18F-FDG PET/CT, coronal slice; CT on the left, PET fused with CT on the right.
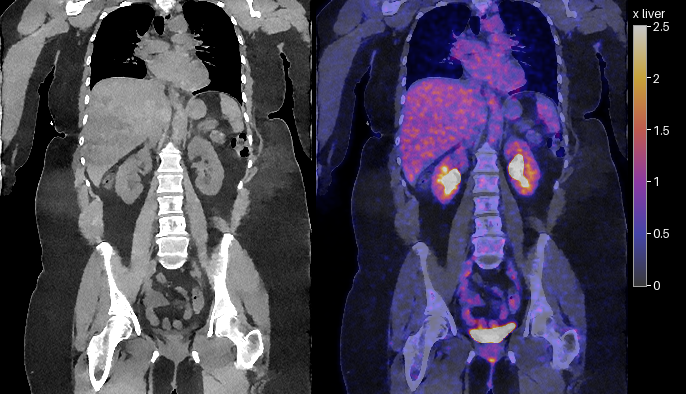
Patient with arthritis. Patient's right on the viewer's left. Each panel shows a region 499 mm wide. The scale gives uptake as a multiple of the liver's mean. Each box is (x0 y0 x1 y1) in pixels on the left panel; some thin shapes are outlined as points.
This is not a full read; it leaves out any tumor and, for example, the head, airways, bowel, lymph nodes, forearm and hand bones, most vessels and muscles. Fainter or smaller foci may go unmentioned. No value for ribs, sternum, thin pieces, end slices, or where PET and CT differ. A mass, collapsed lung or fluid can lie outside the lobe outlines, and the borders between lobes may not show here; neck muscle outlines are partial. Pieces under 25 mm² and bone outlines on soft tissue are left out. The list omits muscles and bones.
The plane lies in the middle of the trunk.
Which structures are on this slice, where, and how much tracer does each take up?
| Structure | Location | Uptake |
|---|---|---|
| left adrenal gland | (188 123 192 135) | - |
| urinary bladder | (168 331 179 338) and (184 329 189 332) | - |
| left kidney | (188 135 223 194) | mean uptake 1.6 times the liver's |
| right kidney | (115 148 151 203) | above 2.5 times the liver's mean, the top of the scale |
| liver | (85 76 170 184) | here 1.0 times the whole liver's mean |
| left lower lobe | (199 74 242 102) | mean uptake 0.2 times the liver's |
| right lower lobe | outline 143,65 145,72 141,77 137,75 105,75 97,79 90,87 91,73 95,71 115,68 139,69 | mean uptake 0.2 times the liver's |
| right middle lobe | (91 51 143 72) | mean uptake 0.2 times the liver's |
| left upper lobe | (183 1 240 79) | mean uptake 0.2 times the liver's |
| right upper lobe | (91 5 153 57) | mean uptake 0.2 times the liver's |
| pancreas | (200 119 217 132) | mean uptake 0.4 times the liver's |
| spleen | (221 94 243 132) | mean uptake 0.7 times the liver's |
| stomach | (186 99 206 118) | mean uptake 0.5 times the liver's |
| myocardium | (183 61 208 90) | mean uptake 0.8 times the liver's |
| left atrium | (149 50 191 84) | mean uptake 0.9 times the liver's |
| left ventricle | (185 68 196 84) | - |
| aorta | (172 106 185 144) and (169 18 187 30) | mean uptake 0.8 times the liver's |
| left iliac vein | (195 268 199 274) | - |
| right iliac vein | (143 260 154 287) | mean uptake 0.7 times the liver's |
| inferior vena cava | (147 119 162 147) and (149 79 165 98) | mean uptake 0.8 times the liver's |
| portal and splenic vein | (196 121 202 127) | - |
| pulmonary artery | (145 40 167 52) and (172 34 189 44) | mean uptake 0.9 times the liver's |
Increased uptake in or close to the urinary bladder lies at (154 323 198 342); peak above 2.5 times the liver's mean, the top of the scale. On PET there is increased uptake at (193 154 213 187), in or next to the left kidney (peak above 2.5 times the liver's mean, the top of the scale). On PET there is increased uptake at (121 166 143 194), in or next to the right kidney (peak above 2.5 times the liver's mean, the top of the scale). The bladder's area of uptake on PET is larger than its outline on the CT.